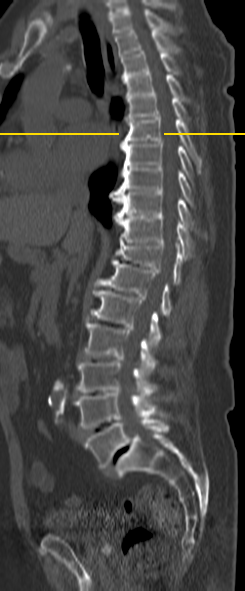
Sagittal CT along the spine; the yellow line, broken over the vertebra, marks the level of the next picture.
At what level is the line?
The line runs through the body of T6.
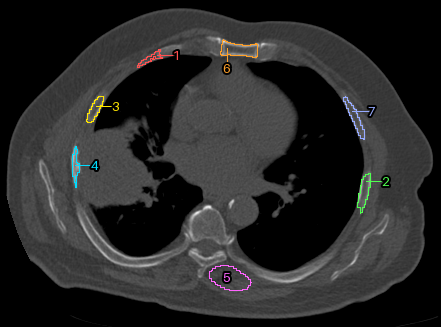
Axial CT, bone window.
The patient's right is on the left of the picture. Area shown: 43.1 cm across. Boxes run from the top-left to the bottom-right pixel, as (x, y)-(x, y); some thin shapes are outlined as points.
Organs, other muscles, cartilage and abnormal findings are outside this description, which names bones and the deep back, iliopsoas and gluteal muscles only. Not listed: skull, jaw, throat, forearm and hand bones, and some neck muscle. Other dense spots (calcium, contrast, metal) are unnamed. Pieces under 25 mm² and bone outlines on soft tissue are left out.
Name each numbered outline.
1: right 4th rib
2: left 6th rib
3: right 5th rib
4: right 6th rib
5: left deep back muscles
6: sternum
7: left 5th rib
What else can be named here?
Part of T5: (198, 268)-(205, 276)
T6 vertebra: (189, 205)-(227, 244) and (189, 251)-(225, 267)
Left 7th rib: outline (231, 238) (230, 247) (236, 256) (274, 274) (299, 271) (331, 256) (316, 270) (296, 281) (275, 281) (254, 273) (231, 256) (227, 250)
Right 7th rib: outline (78, 208) (82, 209) (103, 241) (127, 257) (149, 257) (167, 252) (179, 247) (186, 235) (189, 244) (159, 264) (141, 267) (118, 264) (106, 258) (87, 236)
Left scapula: outline (385, 215) (388, 216) (388, 221) (384, 230) (379, 234) (370, 235) (361, 246) (356, 260) (332, 278) (335, 271) (343, 268) (353, 259) (363, 236) (373, 229)
Right scapula: outline (41, 160) (47, 168) (54, 190) (54, 205) (65, 231) (59, 227) (50, 208) (46, 185) (39, 172)
Right deep back muscles: (158, 259)-(196, 282)